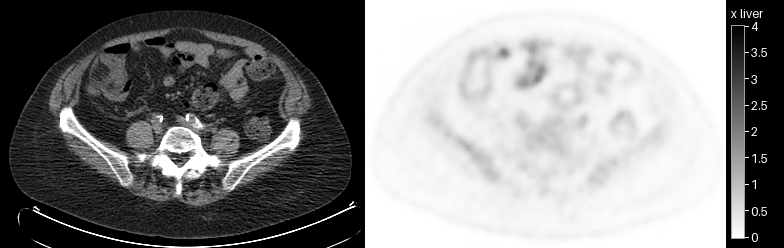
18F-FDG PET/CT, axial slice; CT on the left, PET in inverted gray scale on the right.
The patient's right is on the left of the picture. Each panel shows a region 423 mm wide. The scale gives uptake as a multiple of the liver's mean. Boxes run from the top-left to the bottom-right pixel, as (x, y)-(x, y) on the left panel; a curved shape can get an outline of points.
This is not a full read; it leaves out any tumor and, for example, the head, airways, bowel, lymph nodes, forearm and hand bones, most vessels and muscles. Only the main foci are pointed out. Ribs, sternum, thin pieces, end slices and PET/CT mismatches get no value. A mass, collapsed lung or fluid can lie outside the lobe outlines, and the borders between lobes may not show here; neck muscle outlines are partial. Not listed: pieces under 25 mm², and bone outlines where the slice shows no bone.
Lower abdomen, at the iliac crests.
Anatomy and uptake:
Left common iliac artery: (185, 113)-(207, 128)
Right iliac artery: (152, 113)-(162, 121)
Left common iliac vein: (177, 117)-(200, 132)
Right iliac vein: (153, 122)-(163, 132)
Left deep back muscles: (185, 180)-(221, 205); mean uptake 0.3 times the liver's
Right deep back muscles: (134, 170)-(173, 200); mean uptake 0.3 times the liver's
Left gluteus medius: outline (282, 149) (290, 152) (285, 163) (248, 184) (242, 183) (252, 168); mean uptake 0.2 times the liver's
Right gluteus medius: outline (66, 135) (83, 143) (102, 158) (110, 168) (113, 178) (108, 179) (71, 151) (64, 140); mean uptake 0.3 times the liver's
Left psoas: (212, 129)-(238, 154); mean uptake 0.3 times the liver's
Right psoas: (127, 122)-(153, 148); mean uptake 0.3 times the liver's
Left ilium: outline (291, 120) (298, 122) (297, 144) (292, 149) (284, 148) (263, 158) (233, 188) (225, 188) (223, 180) (230, 165) (274, 142); mean uptake 0.6 times the liver's
Right ilium: outline (66, 107) (71, 109) (78, 124) (90, 136) (126, 158) (132, 177) (131, 183) (121, 184) (102, 156) (80, 138) (61, 128) (60, 114); mean uptake 0.8 times the liver's
Sacrum: (138, 154)-(145, 160)
Vertebrae (parts of two levels): (160, 127)-(217, 177) and (163, 171)-(171, 174) and (187, 171)-(197, 178) and (176, 183)-(180, 193); mean uptake 0.8 times the liver's